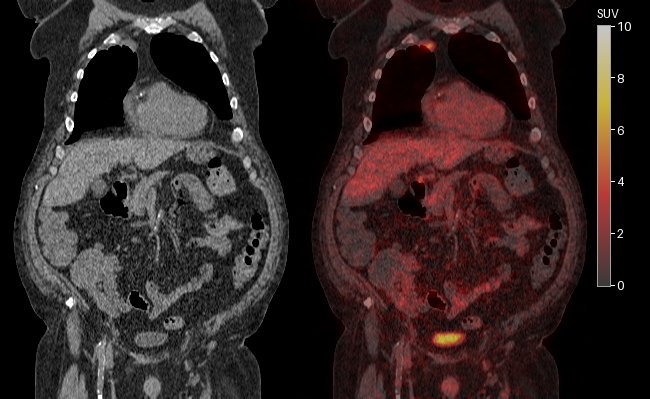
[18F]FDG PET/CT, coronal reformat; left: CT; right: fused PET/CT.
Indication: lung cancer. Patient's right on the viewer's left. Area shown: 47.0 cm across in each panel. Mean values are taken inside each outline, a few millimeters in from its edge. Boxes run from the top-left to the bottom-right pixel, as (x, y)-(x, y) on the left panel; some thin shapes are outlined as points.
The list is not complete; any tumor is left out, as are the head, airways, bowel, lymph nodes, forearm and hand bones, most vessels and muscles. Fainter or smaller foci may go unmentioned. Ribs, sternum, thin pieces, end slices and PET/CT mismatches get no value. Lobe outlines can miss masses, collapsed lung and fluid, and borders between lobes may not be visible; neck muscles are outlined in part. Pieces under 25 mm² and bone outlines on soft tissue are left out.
The plane lies in the middle of the trunk.
[{"structure": "urinary bladder", "location": "(134, 332)-(165, 346)", "uptake": "peak SUV 8.0 in this picture"}, {"structure": "gallbladder", "location": "(90, 178)-(104, 192)", "uptake": "SUVmean 1.0, below the liver"}, {"structure": "liver", "location": "(42, 137)-(191, 207)", "uptake": "SUVmean 2.3"}, {"structure": "right lower lobe", "location": "outline (80, 126) (104, 126) (83, 130) (77, 139) (71, 143) (66, 143) (72, 136) (74, 127)"}, {"structure": "right middle lobe", "location": "(74, 77)-(130, 126)", "uptake": "SUVmean 0.3, well below the liver"}, {"structure": "left upper lobe", "location": "(150, 34)-(230, 119)", "uptake": "SUVmean 0.3, well below the liver"}, {"structure": "right upper lobe", "location": "(84, 47)-(137, 83)", "uptake": "SUVmean 0.4, well below the liver"}, {"structure": "pancreas", "location": "outline (157, 170) (168, 170) (168, 173) (152, 184) (146, 191) (143, 213) (133, 213) (129, 202) (135, 185) (141, 178) (149, 176)", "uptake": "SUVmean 1.8, below the liver"}, {"structure": "stomach", "location": "(186, 142)-(214, 162)", "uptake": "SUVmean 1.4, below the liver"}, {"structure": "myocardium", "location": "(169, 94)-(209, 136)", "uptake": "SUVmean 1.9, below the liver"}, {"structure": "right atrium", "location": "(121, 86)-(140, 130)", "uptake": "SUVmean 1.6, below the liver"}, {"structure": "left ventricle", "location": "(180, 101)-(204, 128)", "uptake": "SUVmean 1.9, below the liver"}, {"structure": "right ventricle", "location": "(139, 81)-(179, 136)", "uptake": "SUVmean 1.8, below the liver"}, {"structure": "right femoral artery", "location": "(98, 341)-(104, 362)"}, {"structure": "right femoral vein", "location": "(106, 347)-(112, 361)"}, {"structure": "portal and splenic vein", "location": "(121, 161)-(128, 164)"}, {"structure": "right ilium", "location": "(66, 298)-(71, 306)"}, {"structure": "sternum", "location": "(144, 19)-(161, 33)"}, {"structure": "right ribs", "location": "(105, 34)-(114, 42) and (88, 49)-(96, 57) and (77, 69)-(83, 78) and (72, 92)-(76, 100) and (66, 118)-(73, 132)"}, {"structure": "left ribs", "location": "(196, 34)-(200, 42) and (210, 52)-(216, 63) and (222, 73)-(228, 85) and (230, 97)-(236, 108) and (234, 127)-(242, 136)"}]
Focal uptake in the chest, right of the midline, next to the right upper lobe, at (125, 43)-(134, 48): peak SUV 5.7 in this picture.